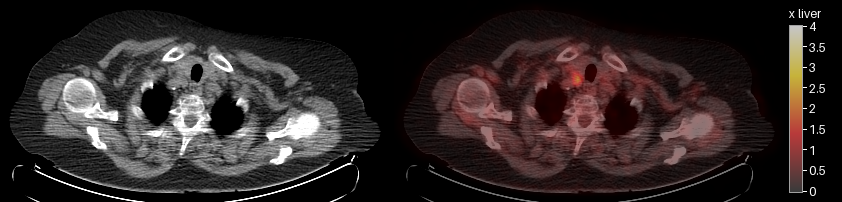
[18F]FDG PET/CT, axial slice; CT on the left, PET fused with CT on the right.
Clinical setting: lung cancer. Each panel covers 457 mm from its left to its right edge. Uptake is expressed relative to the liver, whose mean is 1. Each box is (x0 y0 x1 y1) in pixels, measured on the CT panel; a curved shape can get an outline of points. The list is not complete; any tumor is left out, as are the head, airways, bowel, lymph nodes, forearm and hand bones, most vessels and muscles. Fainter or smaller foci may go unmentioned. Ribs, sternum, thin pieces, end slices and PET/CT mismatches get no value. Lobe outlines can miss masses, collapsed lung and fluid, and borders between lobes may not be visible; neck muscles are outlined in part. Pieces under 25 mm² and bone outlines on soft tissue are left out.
Level of the thoracic inlet.
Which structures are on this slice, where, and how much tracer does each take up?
The left upper lobe is at (212 99 241 134). Right upper lobe at (143 86 169 123). Left thyroid lobe at (199 58 214 76). Right thyroid lobe at (180 57 198 75). Left deep back muscles, (188 134 211 157), mean uptake 0.4 times the liver's. The right deep back muscles are at (158 130 180 156), mean uptake 0.4 times the liver's. Left clavicle: (212 55 232 72). The right clavicle is at (163 48 183 61). Left humerus (295 113 319 138): mean uptake 0.3 times the liver's. Right humerus (63 78 96 115): mean uptake 0.5 times the liver's. Left scapula (267 118 298 163): mean uptake 0.4 times the liver's. Right scapula at (84 102 117 120) and (87 127 104 147). Vertebrae (parts of three levels), (179 95 204 115) and outline 179,113 183,114 183,124 188,129 197,123 200,116 212,130 211,132 198,130 190,135 181,154 183,135 172,122 and (163 132 168 136), mean uptake 0.6 times the liver's. Right ribs at (142 77 152 91) and (177 99 182 104) and (133 106 143 117) and (170 109 176 114) and (147 126 167 135). Left ribs at (236 98 247 112) and (233 128 247 137).
There is a focus of increased uptake in the lower neck or upper chest, near the midline, next to the right thyroid lobe (peak uptake 2.2 times the liver's mean), at (179 73 187 84).